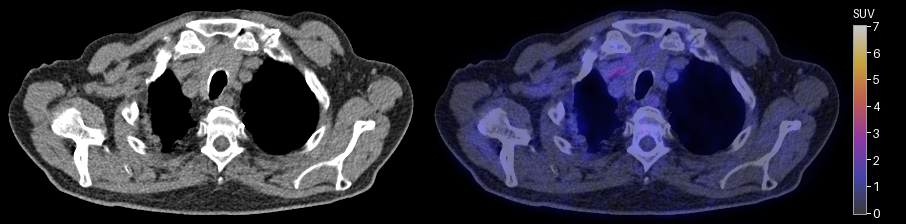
18F-FDG PET/CT, transverse slice; left: CT; right: fused PET/CT.
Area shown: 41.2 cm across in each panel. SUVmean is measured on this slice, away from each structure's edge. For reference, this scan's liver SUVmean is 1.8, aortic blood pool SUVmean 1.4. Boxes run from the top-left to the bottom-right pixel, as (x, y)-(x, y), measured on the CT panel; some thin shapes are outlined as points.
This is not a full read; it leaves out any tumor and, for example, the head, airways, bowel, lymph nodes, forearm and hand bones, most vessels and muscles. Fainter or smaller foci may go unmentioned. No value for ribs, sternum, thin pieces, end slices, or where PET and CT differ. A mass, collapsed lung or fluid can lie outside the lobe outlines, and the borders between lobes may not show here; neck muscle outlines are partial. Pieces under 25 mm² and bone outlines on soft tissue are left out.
The slice passes through the thoracic inlet.
Left upper lobe, (242, 60)-(318, 153), SUVmean 0.4, well below the liver. Right upper lobe (149, 72)-(191, 150): SUVmean 0.5, well below the liver. Left thyroid lobe (219, 48)-(240, 83): SUVmean 1.0, below the liver. Right thyroid lobe: (200, 48)-(218, 97). Left deep back muscles (226, 157)-(257, 180): SUVmean 0.5. Right deep back muscles, (183, 155)-(214, 180), SUVmean 0.5. Left clavicle (234, 31)-(258, 50): SUVmean 0.8. Right clavicle (173, 30)-(204, 55): SUVmean 1.1. Left scapula, outline (359, 120) (371, 120) (374, 126) (360, 133) (342, 162) (340, 172) (349, 185) (337, 189) (337, 169) (328, 164) (308, 170) (296, 185) (310, 166) (334, 158) (347, 147), SUVmean 0.7. The right scapula is at (52, 108)-(104, 186), SUVmean 0.7. Sternum: (187, 19)-(251, 37). Vertebrae (parts of two levels) (207, 106)-(237, 122) and (202, 124)-(243, 170): SUVmean 1.2. Right ribs: (146, 51)-(167, 83) and (123, 103)-(137, 123) and (199, 124)-(204, 134) and (129, 137)-(145, 153). Left ribs at (268, 46)-(289, 62) and (306, 72)-(328, 108) and (239, 125)-(243, 135) and (306, 128)-(324, 150).